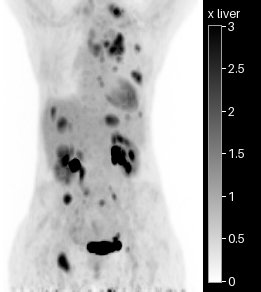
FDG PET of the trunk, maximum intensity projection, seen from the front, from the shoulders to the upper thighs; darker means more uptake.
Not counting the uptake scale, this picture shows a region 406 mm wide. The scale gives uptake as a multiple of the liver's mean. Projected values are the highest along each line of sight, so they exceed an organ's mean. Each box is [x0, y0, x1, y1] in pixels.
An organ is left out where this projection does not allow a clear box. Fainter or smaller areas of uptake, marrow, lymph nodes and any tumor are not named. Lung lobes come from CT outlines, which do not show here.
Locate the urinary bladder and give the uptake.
At [83, 239, 122, 257]; peak above 3 times the liver's mean, the top of the scale.
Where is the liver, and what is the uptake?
At [42, 99, 131, 165]; projected value about 1.2 x the liver's mean.
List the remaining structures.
Right kidney: [50, 145, 77, 187]; peak above 3 times the liver's mean, the top of the scale
Heart: [73, 64, 138, 115]; peak uptake 2.0 times the liver's mean
Left kidney: [109, 135, 139, 180]; peak above 3 times the liver's mean, the top of the scale
There is a focus of increased uptake over the right hip bone (peak above 3 times the liver's mean, the top of the scale), at [63, 194, 72, 205]. A focus of increased uptake lies over the right hip bone, at [57, 254, 69, 270]; peak above 3 times the liver's mean, the top of the scale. Increased uptake in the chest, left of the midline covers [101, 32, 125, 62] (peak above 3 times the liver's mean, the top of the scale). Focal uptake in the chest, left of the midline, at [130, 70, 142, 85]: peak above 3 times the liver's mean, the top of the scale. There is a focus of increased uptake over the liver (peak uptake 2.7 times the liver's mean), at [106, 116, 116, 124]. Focal uptake over the liver, at [58, 117, 65, 126]: peak uptake 2.6 times the liver's mean.
Further increased uptake at [112, 234, 119, 240] (peak above 3 times the liver's mean, the top of the scale) lies outside the named organs, though on this projection it may overlap them.